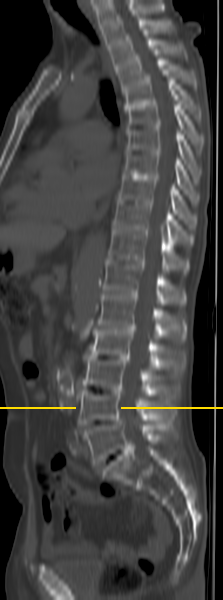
The yellow line on this side view shows where the following axial slice lies.
The line runs through the body of L4.
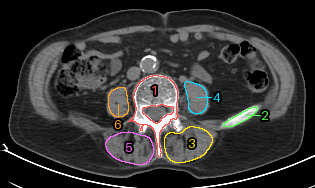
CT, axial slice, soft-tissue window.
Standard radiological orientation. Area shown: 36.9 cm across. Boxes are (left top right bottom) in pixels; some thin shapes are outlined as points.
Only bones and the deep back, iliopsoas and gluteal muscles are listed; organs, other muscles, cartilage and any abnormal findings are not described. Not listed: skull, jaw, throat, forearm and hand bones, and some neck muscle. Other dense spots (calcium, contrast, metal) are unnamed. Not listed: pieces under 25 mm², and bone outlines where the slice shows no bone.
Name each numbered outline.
1: L4 vertebra
2: left ilium
3: left deep back muscles
4: left psoas
5: right deep back muscles
6: right psoas
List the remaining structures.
Part of L5: (175 120 182 130)